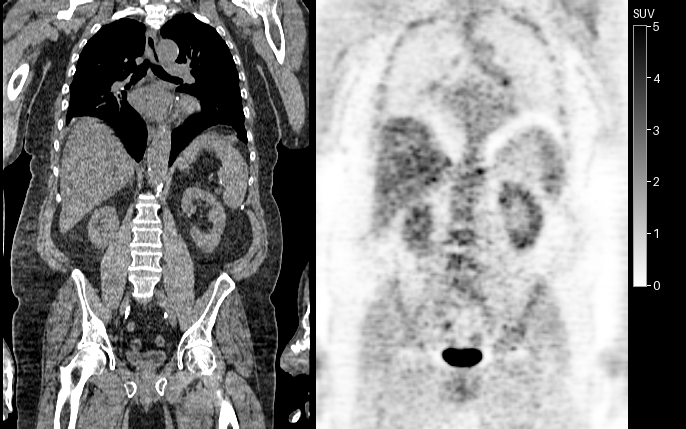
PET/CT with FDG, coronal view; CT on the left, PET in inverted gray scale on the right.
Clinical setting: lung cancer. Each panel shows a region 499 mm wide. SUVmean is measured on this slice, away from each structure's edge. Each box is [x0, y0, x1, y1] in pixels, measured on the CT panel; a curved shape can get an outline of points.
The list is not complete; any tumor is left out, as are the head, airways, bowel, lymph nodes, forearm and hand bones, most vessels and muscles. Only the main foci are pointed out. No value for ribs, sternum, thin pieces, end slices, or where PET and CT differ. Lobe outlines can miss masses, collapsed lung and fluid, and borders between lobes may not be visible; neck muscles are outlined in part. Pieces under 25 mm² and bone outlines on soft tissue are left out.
The plane lies in the middle of the trunk.
The right adrenal is at [129, 180, 131, 184]. Bladder, [126, 350, 165, 364], peak above the display maximum of SUV 5. Left kidney [181, 185, 225, 250]: mean SUV 2.9, above the liver. The right kidney is at [87, 206, 118, 246], mean SUV 2.9, above the liver. The liver is at [59, 118, 133, 231], mean SUV 2.5. The lower lobe of the left lung is at outline 204,90 209,90 210,92 211,90 217,90 224,94 240,97 246,143 238,138 238,133 234,126 227,123 214,123 197,132 189,143 175,155 169,166 171,133 173,129 185,126 190,116 194,114 196,118 199,117 202,109 200,99 195,92 203,92 and [177, 88, 180, 91], mean SUV 0.3, well below the liver. Lower lobe of the right lung [65, 82, 146, 162]: mean SUV 0.6, well below the liver. Middle lobe of the right lung at [91, 81, 105, 83] and [70, 88, 73, 91]. The upper lobe of the left lung is at [160, 13, 239, 96] and [178, 86, 186, 91], mean SUV 0.5, well below the liver. The upper lobe of the right lung is at [70, 19, 144, 89], mean SUV 0.6, well below the liver. Spleen, [178, 133, 248, 209], mean SUV 1.6, below the liver. The heart muscle is at [176, 97, 196, 117], mean SUV 1.9, below the liver. The left atrium is at [131, 86, 170, 119], mean SUV 1.9, below the liver. Aorta [147, 126, 170, 184] and [158, 41, 177, 63]: mean SUV 2.0, below the liver. The left iliac vein is at [155, 288, 175, 325], mean SUV 2.3, similar to the liver. Right iliac vein: [120, 296, 128, 312]. Portal or splenic vein at [208, 178, 211, 181]. Pulmonary artery, [171, 66, 192, 80] and [121, 81, 126, 83], mean SUV 2.1, below the liver. Left gluteus medius [224, 292, 248, 353]: mean SUV 1.4. Right gluteus medius [44, 279, 75, 366]: mean SUV 1.3. The left gluteus minimus is at [214, 305, 231, 357], mean SUV 1.2. Right gluteus minimus outline 77,303 81,307 82,329 79,333 78,342 67,355 60,359 59,356 71,331: mean SUV 1.5. Left iliopsoas muscle [162, 208, 213, 327] and [213, 384, 219, 394]: mean SUV 1.0. The right iliopsoas muscle is at [86, 210, 130, 319], mean SUV 1.2. Left iliac bone and acetabulum, outline 223,272 233,281 234,286 218,305 210,328 211,344 207,347 194,347 189,353 184,353 181,358 181,368 179,368 177,364 177,348 183,333 202,314 213,295 214,285 219,275, mean SUV 1.9. Left pubis, [155, 377, 166, 394], mean SUV 1.9. The right iliac bone and acetabulum are at outline 75,268 82,274 87,302 103,324 114,358 114,368 112,370 107,357 104,359 100,353 93,349 80,349 79,347 83,334 83,311 72,276, mean SUV 1.6. Right pubis, [124, 382, 135, 396], mean SUV 1.8. Left femur [187, 345, 215, 376] and [217, 390, 238, 428]: mean SUV 0.8. Right femur, [54, 345, 104, 428], mean SUV 1.0. Left humerus, [254, 0, 284, 63], mean SUV 1.6. The right humerus is at [7, 64, 27, 100], mean SUV 1.1. Left scapula [232, 0, 257, 16]: mean SUV 1.7. Right scapula outline 69,0 92,1 86,1 81,5 77,5 68,20 58,20 58,11 67,9: mean SUV 1.3. Vertebrae (parts of 8 levels) [140, 0, 147, 1] and [174, 0, 179, 1] and [140, 2, 145, 5] and [144, 6, 165, 23] and [151, 24, 158, 29] and [139, 193, 154, 198] and [133, 204, 159, 222] and [130, 229, 161, 246] and [129, 251, 160, 271] and [129, 275, 158, 295]: mean SUV 2.6. Right ribs: [112, 7, 143, 18] and [91, 24, 99, 33] and [80, 39, 85, 46] and [72, 54, 78, 61] and [68, 66, 75, 76] and [63, 84, 67, 93] and [62, 99, 67, 110] and [58, 120, 62, 128] and [54, 141, 58, 151] and [53, 167, 57, 175] and [56, 193, 59, 199]. Left ribs: [166, 9, 173, 14] and [194, 13, 208, 21] and [216, 26, 224, 35] and [226, 41, 231, 48] and [232, 56, 239, 65] and [238, 71, 243, 80] and [240, 88, 246, 98] and [243, 107, 248, 117] and [247, 131, 251, 140] and [250, 152, 254, 160] and [249, 178, 252, 184] and [241, 204, 243, 209].
Increased uptake in or close to the left kidney lies at [185, 199, 189, 201] and [203, 244, 207, 246]; highest among them: SUV up to 4.6 here. Increased uptake in or close to the right kidney lies at [99, 214, 101, 216]; SUV up to 4.3 here.